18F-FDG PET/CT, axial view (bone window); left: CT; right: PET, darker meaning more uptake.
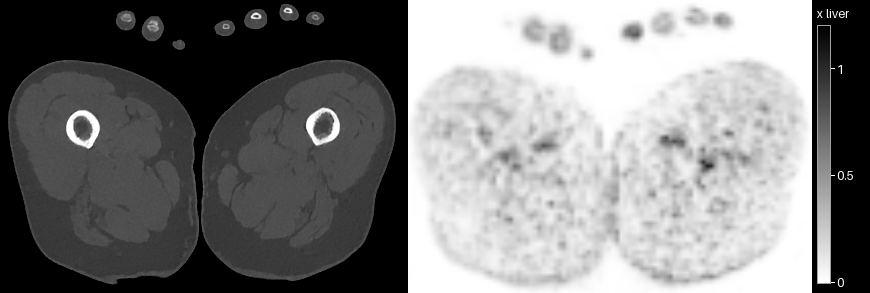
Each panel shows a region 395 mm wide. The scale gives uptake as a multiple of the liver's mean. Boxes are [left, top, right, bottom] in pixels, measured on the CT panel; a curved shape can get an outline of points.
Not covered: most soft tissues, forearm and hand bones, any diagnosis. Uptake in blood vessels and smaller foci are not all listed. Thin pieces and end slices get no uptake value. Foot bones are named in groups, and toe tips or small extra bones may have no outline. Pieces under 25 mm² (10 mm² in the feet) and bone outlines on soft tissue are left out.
Thigh level.
Structures:
Left femur: [305, 106, 340, 145]; mean uptake 0.2 times the liver's
Right femur: [66, 108, 100, 148]; mean uptake 0.3 times the liver's